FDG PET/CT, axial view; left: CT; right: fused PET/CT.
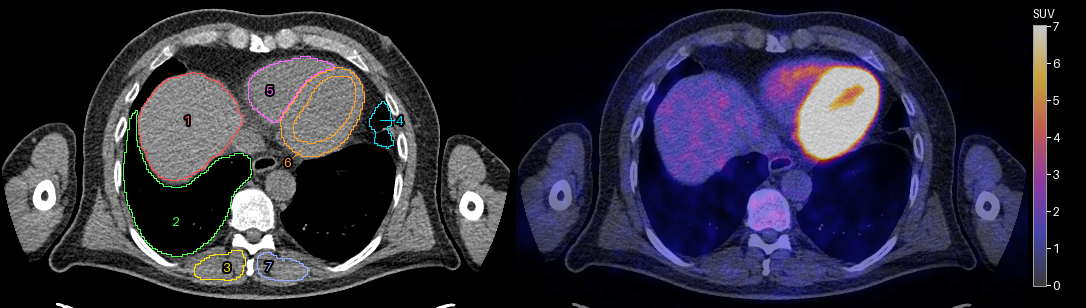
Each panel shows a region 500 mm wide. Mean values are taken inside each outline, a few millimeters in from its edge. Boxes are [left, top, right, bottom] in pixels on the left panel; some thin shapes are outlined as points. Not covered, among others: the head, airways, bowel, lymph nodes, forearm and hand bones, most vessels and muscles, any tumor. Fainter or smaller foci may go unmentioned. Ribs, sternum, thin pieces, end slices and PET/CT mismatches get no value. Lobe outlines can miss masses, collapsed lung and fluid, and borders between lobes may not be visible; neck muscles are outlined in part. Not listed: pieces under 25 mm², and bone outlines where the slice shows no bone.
Level of the lung bases and upper abdomen.
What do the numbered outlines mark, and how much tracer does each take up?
1: liver, SUVmean 1.8
2: right lower lobe, SUVmean 0.7, well below the liver
3: right deep back muscles, SUVmean 0.7
4: left upper lobe
5: right ventricle, SUVmean 2.9, above the liver
6: myocardium, above SUV 7, the top of the scale
7: left deep back muscles, SUVmean 0.9
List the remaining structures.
Left lower lobe: [281, 144, 394, 260]; SUVmean 0.6, well below the liver
Right middle lobe: outline 169,60 182,64 183,71 160,80 131,114 134,101 146,81 161,64
Right atrium: [246, 109, 268, 131]
Left ventricle: [294, 77, 354, 142]; above SUV 7, the top of the scale
Aorta: [264, 170, 296, 200]; SUVmean 1.3, below the liver
Inferior vena cava: [231, 129, 265, 154]; SUVmean 1.3, below the liver
Left humerus: [460, 191, 483, 220]; SUVmean 0.8
Right humerus: [33, 180, 55, 210]; SUVmean 0.8
Sternum: [250, 39, 270, 51]
Vertebrae (parts of three levels): [232, 190, 273, 231] and [263, 235, 270, 239] and [232, 240, 274, 253] and [248, 260, 253, 274]; SUVmean 2.0
Right ribs: [151, 52, 170, 68] and [126, 84, 137, 102] and [115, 118, 125, 142] and [115, 161, 120, 191] and outline 132,229 155,254 159,255 167,263 176,265 163,265 149,256 135,242
Left ribs: [346, 50, 368, 71] and [386, 95, 397, 114] and [398, 135, 407, 160] and [394, 175, 400, 206] and outline 377,238 379,240 370,253 353,265 337,271 328,268 339,266 356,257